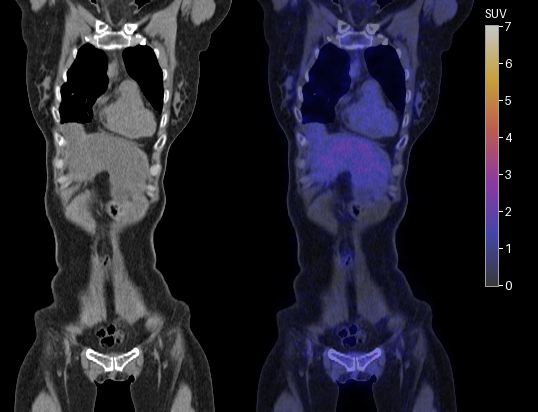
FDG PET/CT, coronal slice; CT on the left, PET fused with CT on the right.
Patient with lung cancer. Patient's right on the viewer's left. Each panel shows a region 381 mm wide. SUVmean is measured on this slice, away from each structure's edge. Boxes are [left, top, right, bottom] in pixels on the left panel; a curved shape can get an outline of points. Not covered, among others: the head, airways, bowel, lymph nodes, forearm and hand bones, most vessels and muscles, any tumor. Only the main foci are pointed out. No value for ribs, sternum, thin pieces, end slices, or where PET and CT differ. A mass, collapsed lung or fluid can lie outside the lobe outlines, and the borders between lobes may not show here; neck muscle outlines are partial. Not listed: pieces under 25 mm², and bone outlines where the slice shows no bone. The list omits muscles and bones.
The plane lies in the front part of the trunk.
| Structure | Location | Uptake |
|---|---|---|
| liver | [63, 124, 147, 194] | SUVmean 1.6 |
| right middle lobe | [59, 88, 100, 123] | SUVmean 0.4 |
| left upper lobe | [123, 45, 163, 111] | SUVmean 0.4 |
| right upper lobe | [62, 45, 105, 93] | SUVmean 0.4 |
| stomach | [106, 200, 120, 216] | - |
| myocardium | [136, 109, 156, 136] | - |
| right atrium | [99, 97, 102, 100] | - |
| left ventricle | [143, 120, 150, 132] | - |
| right ventricle | [103, 82, 144, 138] | SUVmean 1.2 |
| aorta | [106, 62, 116, 78] | - |
| left external iliac or femoral artery | [157, 335, 161, 347] | - |
| right femoral artery | [64, 337, 67, 351] | - |
| right femoral vein | [68, 348, 69, 353] | - |
| pulmonary artery | [123, 79, 135, 85] | - |